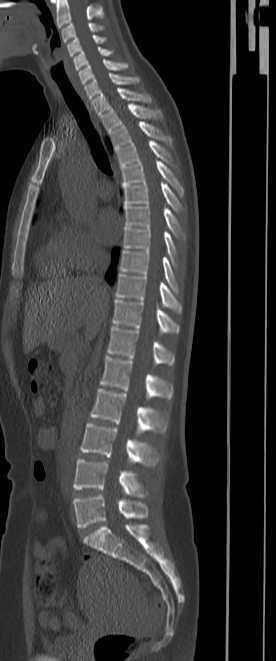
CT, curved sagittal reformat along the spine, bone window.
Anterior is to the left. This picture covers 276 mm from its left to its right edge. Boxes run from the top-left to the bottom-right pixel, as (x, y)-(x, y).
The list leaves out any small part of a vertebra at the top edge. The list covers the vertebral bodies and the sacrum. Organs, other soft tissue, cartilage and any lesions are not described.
The vertebral bodies shown are:
- C2: (56, 0)-(70, 27) (only partly shown)
- C3: (61, 26)-(74, 39)
- C4: (68, 42)-(80, 53)
- C5: (75, 54)-(86, 67)
- C6: (80, 68)-(93, 81)
- C7: (87, 84)-(98, 94)
- T1: (94, 96)-(107, 111)
- T2: (101, 113)-(118, 128)
- T3: (111, 128)-(130, 144)
- T4: (117, 145)-(137, 163)
- T5: (122, 164)-(143, 183)
- T6: (125, 185)-(147, 203)
- T7: (126, 206)-(149, 224)
- T8: (123, 230)-(149, 247)
- T9: (120, 251)-(148, 273)
- T10: (117, 274)-(145, 298)
- T11: (113, 300)-(142, 325)
- T12: (108, 328)-(137, 355)
- L1: (102, 359)-(132, 387)
- L2: (92, 391)-(125, 420)
- L3: (81, 424)-(115, 454)
- L4: (75, 461)-(106, 487)
- L5: (74, 497)-(104, 526)
- Sacrum and coccyx: (83, 523)-(184, 651)